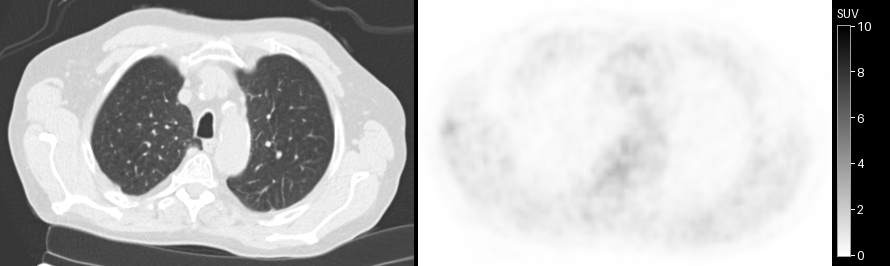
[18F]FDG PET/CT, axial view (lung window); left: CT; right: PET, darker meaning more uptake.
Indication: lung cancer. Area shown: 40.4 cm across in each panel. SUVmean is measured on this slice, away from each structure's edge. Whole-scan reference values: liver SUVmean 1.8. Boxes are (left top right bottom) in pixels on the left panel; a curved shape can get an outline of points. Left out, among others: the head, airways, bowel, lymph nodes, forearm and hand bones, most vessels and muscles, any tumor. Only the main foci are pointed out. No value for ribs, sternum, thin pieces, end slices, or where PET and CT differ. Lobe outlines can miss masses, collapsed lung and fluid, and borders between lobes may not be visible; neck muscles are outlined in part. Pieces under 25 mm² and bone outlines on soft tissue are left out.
The slice passes through the chest.
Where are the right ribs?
Outline 150,48 152,48 151,51 126,66 125,70 103,96 104,89 115,72 133,54 and (83 143 94 171) and (159 177 178 195) and (106 192 136 207).
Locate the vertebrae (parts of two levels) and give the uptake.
At (178 154 214 187) and (177 189 188 197) and (201 192 211 197) and outline 177,194 183,195 189,200 202,200 210,197 213,197 213,199 201,205 197,209 196,216 192,219 186,203 and (160 198 173 207); mean SUV 2.1.
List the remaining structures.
Upper lobe of the right lung: (90 57 202 194); mean SUV 0.3, well below the liver
Left paraspinal muscles: (200 206 231 228); mean SUV 0.8
Aorta: (215 118 248 173); mean SUV 1.3, below the liver
Left scapula: outline 360,172 366,172 367,176 354,185 347,205 316,232 316,241 311,243 301,238 267,237 273,233 295,235 313,230 346,202 351,178
Right paraspinal muscles: (158 202 188 224); mean SUV 1.2
Right scapula: outline 42,133 56,139 52,160 66,189 72,194 86,195 100,206 115,207 119,215 82,201 73,202 62,212 53,209 52,204 63,200 65,194 51,167 51,146 40,138
Sternum: (187 42 243 66)
Left ribs: (286 49 300 59) and (329 109 343 177) and outline 301,206 305,206 305,210 289,221 271,225 261,224 260,222 261,220 268,222 275,215
Upper lobe of the left lung: (226 54 334 211); mean SUV 0.3, well below the liver